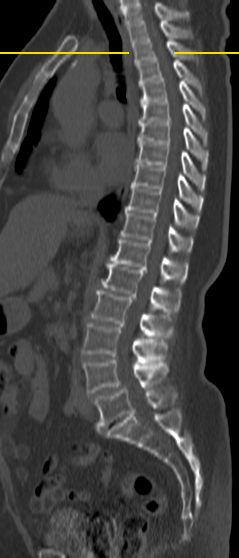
The yellow line on this side view shows where the following axial slice lies.
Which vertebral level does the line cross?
Level: T3.
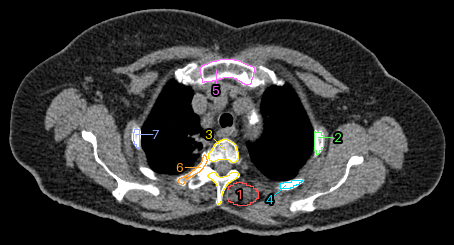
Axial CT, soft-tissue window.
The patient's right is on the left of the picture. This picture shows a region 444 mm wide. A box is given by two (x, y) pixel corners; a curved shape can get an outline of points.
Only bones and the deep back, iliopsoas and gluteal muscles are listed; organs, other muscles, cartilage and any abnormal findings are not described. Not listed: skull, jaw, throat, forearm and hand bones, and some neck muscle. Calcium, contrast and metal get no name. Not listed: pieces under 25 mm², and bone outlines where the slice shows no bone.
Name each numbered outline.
1: left paraspinal muscles
2: left rib 2
3: T3
4: left rib 3
5: sternum
6: right rib 4
7: right rib 2
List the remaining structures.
Part of T4: (190, 168)-(212, 187)
Left rib 1: (276, 80)-(282, 84)
Right rib 1: (176, 68)-(189, 84)
Right rib 3: (140, 168)-(155, 179)
Left scapula: outline (352, 156) (360, 156) (362, 161) (349, 168) (345, 179) (330, 194) (317, 196) (310, 210) (291, 208) (293, 201) (321, 193) (328, 186) (336, 185) (343, 177)
Right scapula: outline (84, 131) (95, 137) (97, 156) (112, 173) (128, 182) (151, 185) (157, 192) (132, 188) (118, 199) (113, 194) (117, 181) (97, 161) (93, 145) (82, 135)
Right paraspinal muscles: (180, 183)-(215, 204)